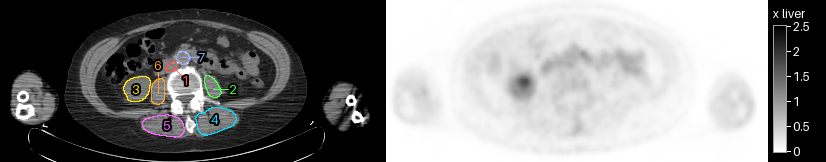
18F-FDG PET/CT, transverse slice; left: CT; right: PET, darker meaning more uptake.
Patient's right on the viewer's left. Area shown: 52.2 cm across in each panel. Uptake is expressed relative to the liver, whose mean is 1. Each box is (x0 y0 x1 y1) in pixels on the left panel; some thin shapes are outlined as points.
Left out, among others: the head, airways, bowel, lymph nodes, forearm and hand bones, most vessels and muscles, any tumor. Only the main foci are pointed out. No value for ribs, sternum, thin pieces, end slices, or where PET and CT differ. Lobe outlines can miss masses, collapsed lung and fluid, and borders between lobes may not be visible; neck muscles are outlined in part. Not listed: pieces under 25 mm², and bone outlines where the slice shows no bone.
Abdomen.
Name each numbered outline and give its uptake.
1: inferior vena cava
2: left psoas, mean uptake 0.3 times the liver's
3: right kidney, mean uptake 1.2 times the liver's
4: left deep back muscles, mean uptake 0.2 times the liver's
5: right deep back muscles, mean uptake 0.3 times the liver's
6: right psoas, mean uptake 0.3 times the liver's
7: aorta
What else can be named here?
Vertebrae (parts of two levels): (168 68 219 113) and (191 103 198 110) and (176 105 182 113) and (186 117 194 132)